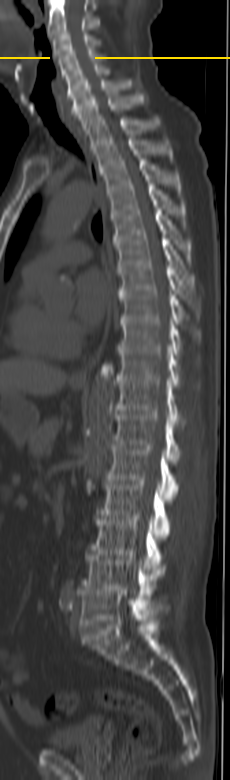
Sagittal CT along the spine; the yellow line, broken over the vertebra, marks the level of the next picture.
The line runs through the body of C4.
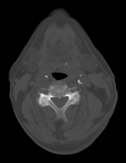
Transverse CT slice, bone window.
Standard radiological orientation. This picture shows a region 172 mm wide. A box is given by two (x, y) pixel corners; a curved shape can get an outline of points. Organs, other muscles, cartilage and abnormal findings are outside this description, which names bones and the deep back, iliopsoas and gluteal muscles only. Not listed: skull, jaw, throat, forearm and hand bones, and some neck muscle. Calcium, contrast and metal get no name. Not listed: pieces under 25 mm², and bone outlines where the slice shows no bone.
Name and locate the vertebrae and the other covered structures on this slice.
C4 vertebra at (38, 85)-(79, 120).